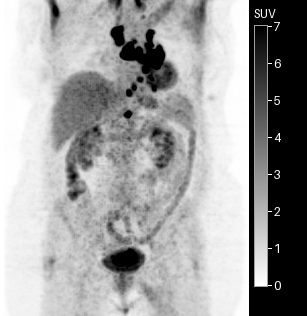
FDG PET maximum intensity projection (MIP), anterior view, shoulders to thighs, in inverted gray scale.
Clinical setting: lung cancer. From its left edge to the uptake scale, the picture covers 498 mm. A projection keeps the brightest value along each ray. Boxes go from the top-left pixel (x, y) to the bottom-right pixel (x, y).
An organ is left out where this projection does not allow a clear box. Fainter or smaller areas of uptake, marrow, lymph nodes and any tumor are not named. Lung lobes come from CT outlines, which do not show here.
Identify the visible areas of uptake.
Organs that stand out:
Heart: (112, 51) to (181, 93); peak above the display maximum of SUV 7
Liver: (51, 70) to (139, 160); around SUV 3.7 as projected
Spleen: (150, 89) to (197, 130); around SUV 2.6 as projected
Right kidney: (73, 116) to (106, 174); peak above the display maximum of SUV 7
Left kidney: (146, 120) to (179, 174); peak above the display maximum of SUV 7
Bladder: (101, 246) to (145, 276); peak above the display maximum of SUV 7
An area of increased uptake lies in the chest, covering (110, 24) to (165, 74); peak above the display maximum of SUV 7. There is a focus of increased uptake in the chest, near the midline (peak above the display maximum of SUV 7), at (126, 81) to (137, 97). A focus of increased uptake lies in the left lung field, in or next to the lower lobe of the left lung, at (150, 86) to (156, 93); peak above the display maximum of SUV 7. A focus of increased uptake lies at the level of the chest, 14 cm right of the midline, at (48, 0) to (60, 25); peak above the display maximum of SUV 7. Focal uptake in the lower chest or upper abdomen, left of the midline, at (136, 75) to (144, 82): peak above the display maximum of SUV 7. A focus of increased uptake lies over the left paraspinal muscles, at (133, 0) to (145, 10); peak above the display maximum of SUV 7.
Further increased uptake at (67, 162) to (78, 184) and (69, 189) to (82, 199) (highest among them: peak above the display maximum of SUV 7) lies outside the named organs, though on this projection it may overlap them. There is also increased uptake at (122, 109) to (133, 118) on this projection (peak above the display maximum of SUV 7).